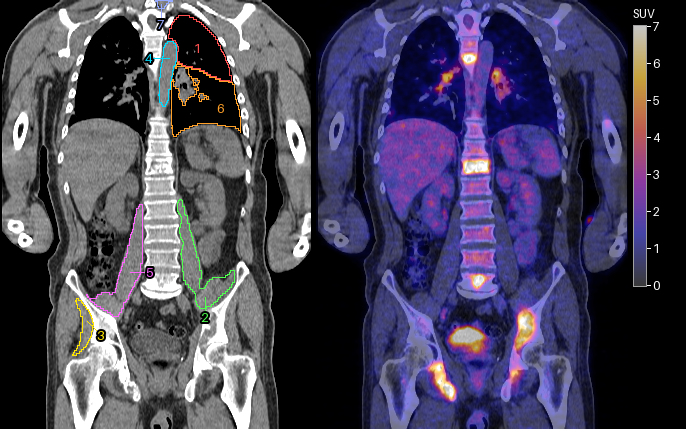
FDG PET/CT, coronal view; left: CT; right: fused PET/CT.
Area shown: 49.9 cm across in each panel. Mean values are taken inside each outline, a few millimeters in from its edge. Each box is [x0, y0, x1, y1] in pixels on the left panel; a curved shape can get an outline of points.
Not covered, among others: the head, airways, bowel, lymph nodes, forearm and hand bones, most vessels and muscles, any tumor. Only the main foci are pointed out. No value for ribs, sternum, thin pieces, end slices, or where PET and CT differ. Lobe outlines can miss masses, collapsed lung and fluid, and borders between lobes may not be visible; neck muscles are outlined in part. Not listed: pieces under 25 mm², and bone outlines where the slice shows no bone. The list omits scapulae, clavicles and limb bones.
The plane lies in the back part of the trunk.
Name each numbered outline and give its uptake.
1: left upper lobe, SUVmean about 0.8, well below the liver
2: left iliopsoas, SUVmean about 0.9
3: right gluteus minimus, SUVmean about 0.8
4: aorta, SUVmean about 1.6, below the liver
5: right iliopsoas, SUVmean about 0.9
6: left lower lobe, SUVmean about 0.9, below the liver
7: left deep back muscles
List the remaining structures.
Right adrenal gland: [133, 148, 140, 162]
Left kidney: [180, 170, 226, 226]; SUVmean about 2.0, similar to the liver
Right kidney: [104, 172, 138, 231]; SUVmean about 2.0, similar to the liver
Liver: [63, 120, 138, 222]; SUVmean about 2.2
Right lower lobe: [69, 66, 147, 138]; SUVmean about 0.8, well below the liver
Right upper lobe: [77, 17, 140, 83]; SUVmean about 0.7, well below the liver
Spleen: [185, 126, 243, 177] and [183, 131, 189, 136]; SUVmean about 1.9, similar to the liver
Stomach: [188, 135, 196, 140]
Left iliac or femoral vein: [177, 294, 189, 308]; SUVmean about 1.4, below the liver
Right iliac or femoral vein: [133, 290, 139, 299]
Right deep back muscles: [124, 0, 143, 12]; SUVmean about 0.9
Left gluteus medius: [236, 275, 260, 347]; SUVmean about 0.7
Right gluteus medius: [55, 285, 78, 364]; SUVmean about 0.8
Left gluteus minimus: [224, 298, 240, 349]; SUVmean about 0.9
Left hip bone: outline 239,260 242,260 245,264 248,273 232,292 224,309 222,327 226,335 226,342 224,346 212,347 209,350 207,355 212,363 211,368 205,368 196,377 194,396 190,402 185,398 185,384 194,376 193,362 200,332 202,331 202,313 205,309 209,309 214,303 221,300 232,289 236,280 236,266; SUVmean about 1.7 outside the foci
Right hip bone: outline 69,270 74,270 76,282 85,297 96,307 114,317 121,347 125,352 129,379 133,380 137,386 138,400 133,400 132,392 124,391 124,384 118,377 115,365 120,356 111,347 97,346 92,342 91,339 94,332 93,318 85,303 80,299 79,294 66,282 66,275; SUVmean about 1.3 away from the focus
Sacrum: [143, 290, 177, 299]
Vertebrae (parts of 15 levels): [145, 0, 154, 6] and [167, 4, 171, 10] and [127, 7, 132, 12] and [140, 9, 164, 20] and [141, 19, 163, 36] and [144, 37, 162, 51] and [144, 51, 160, 65] and [148, 64, 157, 76] and [150, 109, 165, 119] and [148, 122, 168, 138] and [146, 139, 170, 154] and [145, 157, 171, 173] and [144, 176, 174, 194] and [143, 200, 177, 218] and [143, 225, 179, 243] and [144, 249, 179, 267] and [143, 272, 180, 289]; SUVmean about 2.6 away from the foci
Right ribs: [102, 9, 118, 20] and [132, 22, 139, 29] and [84, 36, 90, 44] and [77, 54, 82, 65] and [72, 73, 76, 80] and [68, 88, 74, 96] and [66, 103, 71, 111] and [62, 126, 67, 138] and [58, 152, 62, 162] and [63, 182, 67, 192]
Left ribs: outline 182,4 194,7 208,23 202,20 199,16 197,16 187,8 183,8 and [165, 17, 171, 25] and [218, 37, 224, 46] and [227, 56, 232, 65] and [232, 75, 238, 83] and [237, 94, 243, 102] and [241, 109, 246, 119] and [243, 124, 248, 136] and [247, 144, 250, 156] and [246, 169, 248, 181] and [241, 208, 243, 214]
A focus of increased uptake lies in the spine, at [147, 159, 173, 173]; peak over SUV 7, where the scale ends. A focus of increased uptake lies at the edge of the spine, at [144, 51, 160, 65]; peak over SUV 7, where the scale ends. Focal uptake in the spine, at [154, 274, 171, 287]: peak over SUV 7, where the scale ends. An area of increased uptake lies at the edge of the right hip bone, covering [113, 362, 139, 400]; peak over SUV 7, where the scale ends. Increased uptake in the left hip bone covers [199, 309, 218, 349] (peak over SUV 7, where the scale ends). A focus of increased uptake lies in the chest, left of the midline, next to the left lower lobe and the aorta, at [175, 67, 192, 98]; peak SUV 6.4 in this picture.
There is increased uptake at [133, 326, 168, 351] (peak over SUV 7, where the scale ends).